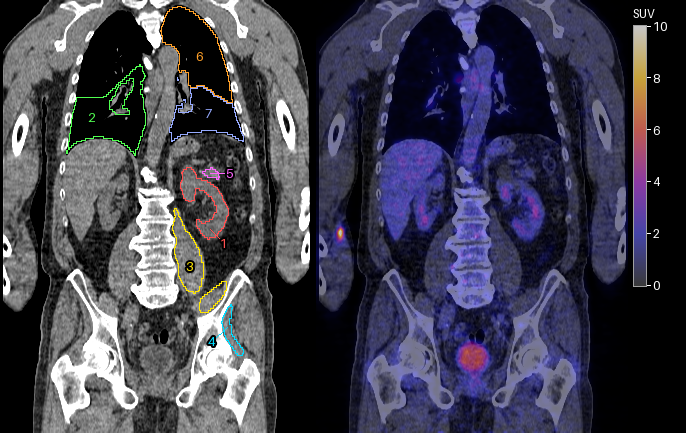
FDG PET/CT, coronal view; CT on the left, PET fused with CT on the right.
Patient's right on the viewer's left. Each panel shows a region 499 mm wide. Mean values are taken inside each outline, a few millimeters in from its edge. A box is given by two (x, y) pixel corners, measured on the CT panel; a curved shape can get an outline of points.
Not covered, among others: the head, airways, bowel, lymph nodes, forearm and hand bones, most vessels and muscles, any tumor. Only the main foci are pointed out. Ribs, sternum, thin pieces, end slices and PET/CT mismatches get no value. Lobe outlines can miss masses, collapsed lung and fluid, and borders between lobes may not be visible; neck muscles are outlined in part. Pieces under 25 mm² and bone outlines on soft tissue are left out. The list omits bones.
The plane lies in the middle of the trunk.
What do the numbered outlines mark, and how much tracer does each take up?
1: left kidney, mean SUV 2.1, similar to the liver
2: lower lobe of the right lung, mean SUV 0.5 outside the focus, well below the liver
3: left iliopsoas muscle, mean SUV 0.7
4: left gluteus minimus, mean SUV 1.0
5: pancreas, mean SUV 1.5, below the liver
6: upper lobe of the left lung, mean SUV 0.4, well below the liver
7: lower lobe of the left lung, mean SUV 0.4, well below the liver
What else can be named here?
Right adrenal: (120, 159)-(128, 166)
Bladder: (140, 345)-(171, 372); SUV up to 6.2 here
Right kidney: (96, 172)-(128, 230); mean SUV 2.4, above the liver
Liver: (65, 139)-(125, 239); mean SUV 2.0
Upper lobe of the right lung: (76, 11)-(150, 96); mean SUV 0.5, well below the liver
Stomach with its contents: (173, 137)-(199, 155); mean SUV 1.4, below the liver
Aorta: (147, 47)-(177, 166); mean SUV 1.6, below the liver
Right iliac vein: (127, 311)-(129, 316)
Portal or splenic vein: (192, 159)-(203, 164)
Pulmonary artery: (181, 77)-(187, 91)
Left gluteus medius: (232, 283)-(262, 353); mean SUV 0.8
Right gluteus medius: (51, 285)-(76, 359); mean SUV 0.8
Right gluteus minimus: outline (77, 300) (84, 302) (91, 315) (92, 331) (78, 351) (65, 355) (65, 352) (74, 344) (82, 331) (82, 317) (80, 316) (80, 307); mean SUV 0.8
Right iliopsoas muscle: (90, 221)-(135, 314); mean SUV 0.7
On PET there is increased uptake at (218, 210)-(219, 215), in or next to the left kidney (SUV up to 4.3 here).
Focal uptake at the level of the abdomen, 21 cm right of the midline, at (20, 227)-(26, 239): peak above the display maximum of SUV 10. Focal uptake at the edge of the lower lobe of the right lung, at (140, 77)-(144, 81): SUV up to 3.4 here. There is a focus of increased uptake in the chest, near the midline (SUV up to 3.4 here), at (155, 77)-(159, 80).